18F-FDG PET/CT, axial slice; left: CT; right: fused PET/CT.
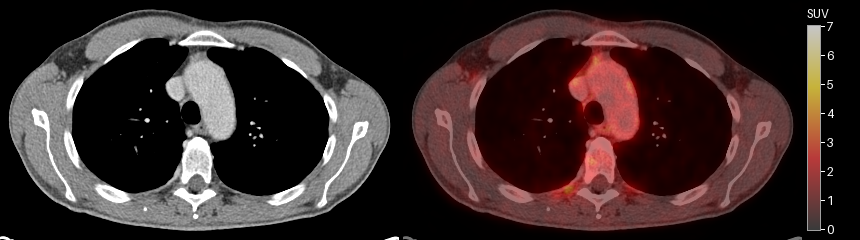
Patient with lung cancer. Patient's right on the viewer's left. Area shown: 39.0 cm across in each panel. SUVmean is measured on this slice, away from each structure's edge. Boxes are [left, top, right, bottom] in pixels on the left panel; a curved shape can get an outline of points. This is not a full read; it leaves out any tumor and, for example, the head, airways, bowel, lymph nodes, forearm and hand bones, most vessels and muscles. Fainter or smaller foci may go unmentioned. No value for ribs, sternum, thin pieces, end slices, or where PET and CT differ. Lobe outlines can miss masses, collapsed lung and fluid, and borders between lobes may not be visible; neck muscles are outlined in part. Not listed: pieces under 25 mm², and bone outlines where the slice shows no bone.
The slice passes through the chest.
Left lower lobe, [214, 155, 299, 194], SUVmean 0.7. The left upper lobe is at [208, 47, 327, 179], SUVmean 0.6. Right upper lobe [72, 40, 185, 191]: SUVmean 0.6. Aorta, [185, 61, 235, 139], SUVmean 2.0. The left deep back muscles are at [200, 198, 235, 219], SUVmean 0.9. Right deep back muscles, [154, 198, 190, 217], SUVmean 1.1. The left scapula is at outline 357,122 366,122 366,131 352,144 342,169 327,187 324,204 319,205 326,183 338,171 345,159 353,127. The right scapula is at outline 34,109 44,112 47,116 49,150 73,199 66,196 66,186 52,164 47,149 47,133 35,123 32,114, SUVmean 1.1. The sternum is at [181, 30, 230, 46]. The vertebra is at [182, 138, 212, 182] and outline 177,189 184,189 188,194 194,195 202,194 205,191 213,191 215,194 202,200 194,210 192,203 184,197 174,194, SUVmean 2.3. Right ribs: [103, 41, 136, 63] and [66, 80, 82, 108] and [65, 134, 78, 166] and [97, 186, 128, 202]. Left ribs: [283, 60, 305, 77] and [323, 95, 336, 120] and [323, 137, 333, 163] and [268, 186, 302, 205].